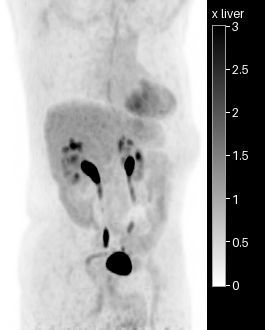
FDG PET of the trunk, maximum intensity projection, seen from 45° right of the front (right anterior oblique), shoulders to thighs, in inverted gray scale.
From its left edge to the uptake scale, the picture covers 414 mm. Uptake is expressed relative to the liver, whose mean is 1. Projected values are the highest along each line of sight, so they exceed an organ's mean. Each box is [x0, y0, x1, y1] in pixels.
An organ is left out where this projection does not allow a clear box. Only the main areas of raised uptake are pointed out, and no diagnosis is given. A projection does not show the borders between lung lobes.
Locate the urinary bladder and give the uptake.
At [102, 249, 133, 275]; peak above 3 times the liver's mean, the top of the scale.
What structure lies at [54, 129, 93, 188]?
Right kidney, peak above 3 times the liver's mean, the top of the scale.
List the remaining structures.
Liver: [42, 103, 161, 188]; projected value about 1.1 x the liver's mean
Left kidney: [110, 132, 148, 185]; peak above 3 times the liver's mean, the top of the scale
Heart: [97, 74, 175, 120]; peak uptake 2.2 times the liver's mean
Further increased uptake at [102, 229, 110, 248] (peak above 3 times the liver's mean, the top of the scale) lies outside the named organs, though on this projection it may overlap them.